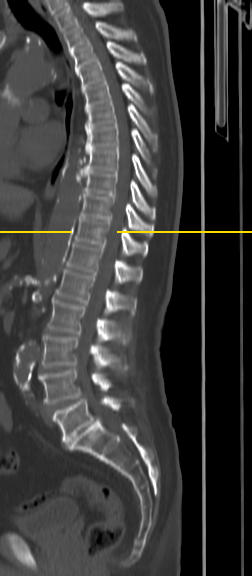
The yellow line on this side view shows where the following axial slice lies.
Level: T11.
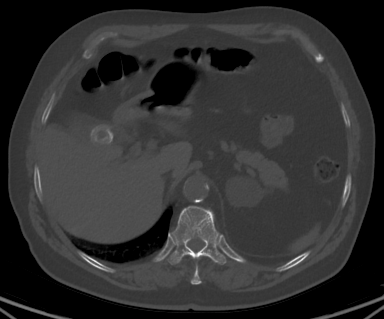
Transverse CT slice, bone window.
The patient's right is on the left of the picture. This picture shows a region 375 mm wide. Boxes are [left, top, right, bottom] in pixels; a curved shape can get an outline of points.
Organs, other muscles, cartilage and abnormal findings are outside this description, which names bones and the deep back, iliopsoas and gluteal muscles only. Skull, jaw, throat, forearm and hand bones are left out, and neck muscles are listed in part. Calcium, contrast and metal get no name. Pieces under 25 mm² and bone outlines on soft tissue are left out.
[{"structure": "part of T10", "location": "[191, 265, 200, 283]"}, {"structure": "T11", "location": "[168, 206, 225, 263]"}, {"structure": "left rib 8", "location": "[342, 106, 349, 127]"}, {"structure": "left rib 9", "location": "[342, 177, 350, 206]"}, {"structure": "left rib 10", "location": "[276, 253, 308, 271]"}, {"structure": "left rib 11", "location": "[217, 236, 245, 262]"}, {"structure": "right rib 8", "location": "[42, 95, 53, 123]"}, {"structure": "right rib 9", "location": "[34, 167, 42, 201]"}, {"structure": "right rib 10", "location": "[80, 253, 115, 272]"}, {"structure": "right rib 11", "location": "[154, 234, 174, 261]"}, {"structure": "left paraspinal muscles", "location": "[202, 263, 254, 287]"}, {"structure": "right paraspinal muscles", "location": "[134, 262, 190, 287]"}]